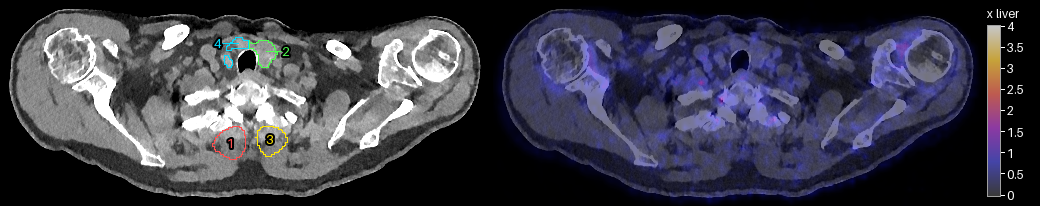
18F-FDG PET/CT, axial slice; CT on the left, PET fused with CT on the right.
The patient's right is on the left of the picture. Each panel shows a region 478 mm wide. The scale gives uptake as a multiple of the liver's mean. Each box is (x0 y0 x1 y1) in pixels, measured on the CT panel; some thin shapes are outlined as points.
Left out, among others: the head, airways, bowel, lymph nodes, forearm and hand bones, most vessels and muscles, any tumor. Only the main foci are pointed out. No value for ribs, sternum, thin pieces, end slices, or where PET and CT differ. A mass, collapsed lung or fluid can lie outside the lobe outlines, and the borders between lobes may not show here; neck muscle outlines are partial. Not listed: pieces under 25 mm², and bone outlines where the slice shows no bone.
Lower neck and top of the chest.
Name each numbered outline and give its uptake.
1: right paraspinal muscles, about 0.3 x liver
2: left lobe of the thyroid, about 0.4 x liver
3: left paraspinal muscles, about 0.3 x liver
4: right lobe of the thyroid
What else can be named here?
Left clavicle: (323 37 349 58); about 0.1 x liver
Right clavicle: (164 23 191 48); about 0.2 x liver
Left humerus: (412 29 460 82); about 0.2 x liver
Right humerus: (44 28 94 84); about 0.3 x liver
Left scapula: (379 39 423 93) and outline 401,97 412,103 411,110 382,125 372,147 361,150 351,137 330,144 341,121 349,115 349,133 365,134 398,107; about 0.5 x liver
Right scapula: outline 94,66 113,83 106,100 111,116 149,154 159,157 162,165 146,165 131,141 98,113 94,98 86,91 72,88 72,83 85,77 and (111 45 116 50); about 0.4 x liver
Vertebrae (parts of two levels): (230 82 265 105) and (256 106 285 127) and (212 108 242 131); about 0.6 x liver
Right ribs: (185 86 231 104) and (182 110 218 129)
Left ribs: (265 87 305 105) and (284 112 298 122)